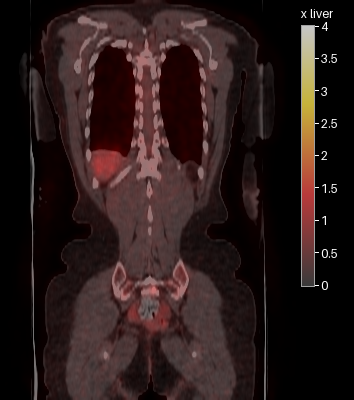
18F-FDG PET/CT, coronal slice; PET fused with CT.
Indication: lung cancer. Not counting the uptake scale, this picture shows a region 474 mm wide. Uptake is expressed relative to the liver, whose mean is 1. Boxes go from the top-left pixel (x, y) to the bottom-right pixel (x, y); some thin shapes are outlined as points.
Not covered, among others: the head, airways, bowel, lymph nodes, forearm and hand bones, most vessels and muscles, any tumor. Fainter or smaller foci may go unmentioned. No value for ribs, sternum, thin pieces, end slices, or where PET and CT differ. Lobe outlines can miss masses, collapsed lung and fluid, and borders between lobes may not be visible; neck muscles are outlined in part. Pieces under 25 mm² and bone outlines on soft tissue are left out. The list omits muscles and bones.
The plane lies in the back part of the trunk.
[{"structure": "liver", "location": "(92, 150) to (120, 180)", "uptake": "here 1.1 times the whole liver's mean"}, {"structure": "lower lobe of the left lung", "location": "(159, 47) to (201, 161)", "uptake": "about 0.3 x liver"}, {"structure": "lower lobe of the right lung", "location": "(91, 53) to (134, 155)", "uptake": "about 0.3 x liver"}, {"structure": "upper lobe of the right lung", "location": "(100, 47) to (121, 55)"}]